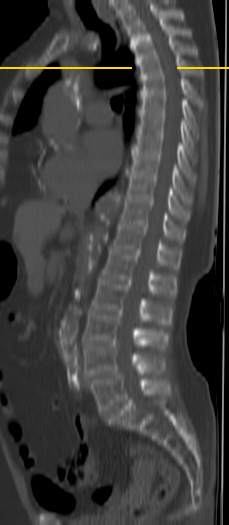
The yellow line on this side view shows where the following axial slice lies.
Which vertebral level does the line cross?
The line runs through the body of T4.
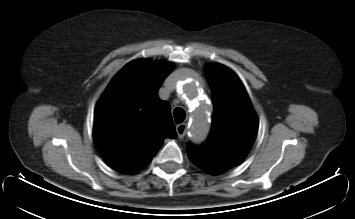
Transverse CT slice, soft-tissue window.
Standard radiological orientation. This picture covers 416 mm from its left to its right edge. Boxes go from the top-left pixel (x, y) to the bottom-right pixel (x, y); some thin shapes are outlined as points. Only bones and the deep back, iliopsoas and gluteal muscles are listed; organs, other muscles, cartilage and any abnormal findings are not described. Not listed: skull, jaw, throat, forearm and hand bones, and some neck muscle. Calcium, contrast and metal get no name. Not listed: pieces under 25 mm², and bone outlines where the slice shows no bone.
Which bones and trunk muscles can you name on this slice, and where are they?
Structures:
T4 vertebra: (157, 142) to (182, 163) and outline (180, 169) (183, 169) (185, 173) (172, 182) (170, 194) (168, 181) (154, 173) (154, 171) (174, 174)
Left 2nd rib: (212, 54) to (250, 95)
Left 3rd rib: (257, 119) to (263, 144)
Left 4th rib: (230, 159) to (250, 176)
Right 2nd rib: (129, 50) to (144, 60)
Right 3rd rib: (87, 105) to (92, 138)
Right 4th rib: (96, 158) to (115, 176)
Sternum: (169, 46) to (188, 62)
Left scapula: outline (285, 140) (296, 140) (296, 143) (287, 144) (284, 147) (280, 160) (269, 173) (269, 186) (265, 187) (261, 181) (234, 184) (238, 180) (254, 180) (265, 173) (280, 157)
Right scapula: outline (55, 138) (65, 141) (72, 163) (81, 171) (87, 173) (99, 186) (98, 188) (93, 186) (88, 176) (79, 173) (72, 166) (69, 166) (63, 146) (53, 143)
Left deep back muscles: (175, 176) to (200, 190)
Right deep back muscles: (138, 177) to (166, 191)